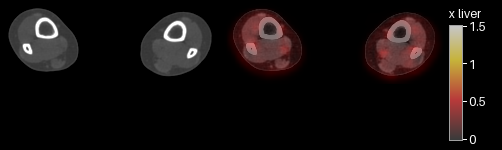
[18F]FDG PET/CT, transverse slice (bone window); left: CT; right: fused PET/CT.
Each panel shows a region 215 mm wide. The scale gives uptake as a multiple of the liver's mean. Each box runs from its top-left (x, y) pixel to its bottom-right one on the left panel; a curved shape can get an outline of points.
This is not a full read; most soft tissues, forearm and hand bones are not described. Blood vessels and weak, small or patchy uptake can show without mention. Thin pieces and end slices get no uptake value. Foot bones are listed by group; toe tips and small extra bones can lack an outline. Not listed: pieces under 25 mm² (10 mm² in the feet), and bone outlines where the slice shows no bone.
Lower legs.
Left fibula at (186, 47) to (197, 58). Right fibula at (22, 42) to (32, 54). Left tibia (163, 20) to (186, 42): mean uptake 0.1 times the liver's. The right tibia is at (34, 17) to (58, 39), mean uptake 0.1 times the liver's.